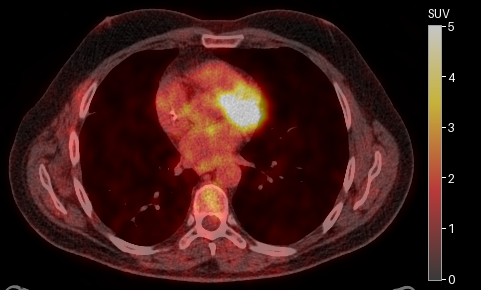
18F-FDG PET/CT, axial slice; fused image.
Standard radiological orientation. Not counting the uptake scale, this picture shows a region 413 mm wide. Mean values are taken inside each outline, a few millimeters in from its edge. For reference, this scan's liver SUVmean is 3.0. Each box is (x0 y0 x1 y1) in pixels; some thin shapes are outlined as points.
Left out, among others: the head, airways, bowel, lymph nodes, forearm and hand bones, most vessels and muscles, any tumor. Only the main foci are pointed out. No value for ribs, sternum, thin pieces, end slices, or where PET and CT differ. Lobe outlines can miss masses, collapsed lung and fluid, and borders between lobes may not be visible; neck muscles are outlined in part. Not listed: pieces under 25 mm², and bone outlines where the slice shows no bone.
Thoracic level.
Left lower lobe (233 147 346 243): SUVmean 0.5, well below the liver. Right lower lobe, (79 104 198 244), SUVmean 0.6, well below the liver. Right middle lobe (90 50 176 117): SUVmean 0.4, well below the liver. Left upper lobe (216 48 347 160): SUVmean 0.4, well below the liver. Myocardium, (222 84 264 126), above SUV 5, the top of the scale. The left atrium is at (180 119 239 163), SUVmean 2.1, below the liver. Right atrium (154 82 187 134): SUVmean 1.9, below the liver. Left ventricle: (220 104 226 112). Right ventricle (187 59 243 97): SUVmean 2.0, below the liver. Aorta, (187 93 215 121) and (216 162 241 187), SUVmean 2.0, below the liver. The left deep back muscles are at (217 241 256 266), SUVmean 1.1. Right deep back muscles (167 239 207 261): SUVmean 0.8. The left scapula is at outline 376,152 381,157 380,170 371,180 364,201 354,208 356,202 365,192 368,173 374,163. Right scapula: outline 42,165 49,177 52,191 65,212 57,208 49,192 42,184 39,174 39,168. The sternum is at (202 34 241 47). The vertebrae (parts of two levels) are at (179 185 246 248) and (210 242 215 254), SUVmean 2.2. The right ribs are at (79 82 95 117) and (70 133 78 164) and (74 181 90 217) and (188 216 193 225) and outline 111,236 128,244 150,247 158,251 152,254 123,251 114,243. The left ribs are at (334 84 350 129) and (344 158 353 191) and (324 204 341 232) and (228 215 235 224) and (251 242 293 255).